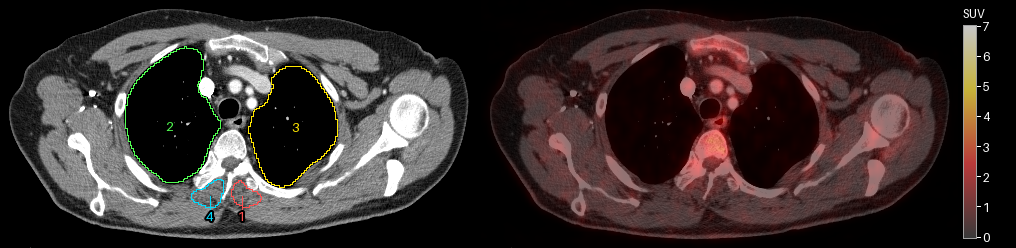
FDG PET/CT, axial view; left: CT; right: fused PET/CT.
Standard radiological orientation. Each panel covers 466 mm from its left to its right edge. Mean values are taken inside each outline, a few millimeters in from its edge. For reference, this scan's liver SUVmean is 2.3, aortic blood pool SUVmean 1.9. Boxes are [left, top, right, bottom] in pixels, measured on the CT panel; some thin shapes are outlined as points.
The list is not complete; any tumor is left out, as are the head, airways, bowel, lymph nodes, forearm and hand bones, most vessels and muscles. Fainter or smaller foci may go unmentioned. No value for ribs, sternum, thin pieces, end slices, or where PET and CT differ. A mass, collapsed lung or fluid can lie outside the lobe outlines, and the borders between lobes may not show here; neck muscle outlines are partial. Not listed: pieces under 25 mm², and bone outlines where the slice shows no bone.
Thoracic level.
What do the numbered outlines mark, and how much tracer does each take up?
1: left paraspinal muscles, mean SUV 0.5
2: upper lobe of the right lung, mean SUV 0.3, well below the liver
3: upper lobe of the left lung, mean SUV 0.4, well below the liver
4: right paraspinal muscles, mean SUV 0.7
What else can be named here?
Left humerus: [388, 93, 429, 139]; mean SUV 0.7
Left scapula: outline 387,121 394,131 402,131 413,138 407,138 406,146 395,147 387,155 406,168 404,177 392,193 385,194 388,173 386,157 381,154 342,180 330,186 323,185 316,191 317,185 333,181 352,169 371,146 368,145 379,138; mean SUV 1.2
Right scapula: outline 76,131 86,138 92,167 100,178 134,198 151,197 156,204 137,202 116,190 103,188 100,192 104,208 101,214 94,212 90,202 98,193 98,185 87,169 84,155 68,144 69,136; mean SUV 1.0
Sternum: [210, 35, 268, 61]
Vertebrae (parts of two levels): [214, 129, 246, 158] and [196, 160, 222, 188] and [235, 163, 244, 171] and [236, 169, 244, 173] and [224, 174, 233, 198] and [247, 178, 257, 188]; mean SUV 2.7
Right ribs: [151, 45, 177, 62] and [116, 94, 124, 115] and [193, 152, 214, 182] and [127, 157, 164, 190]
Left ribs: [321, 76, 337, 99] and [322, 145, 341, 170] and outline 247,159 251,170 269,185 282,189 300,188 301,192 292,196 279,196 262,190 247,169